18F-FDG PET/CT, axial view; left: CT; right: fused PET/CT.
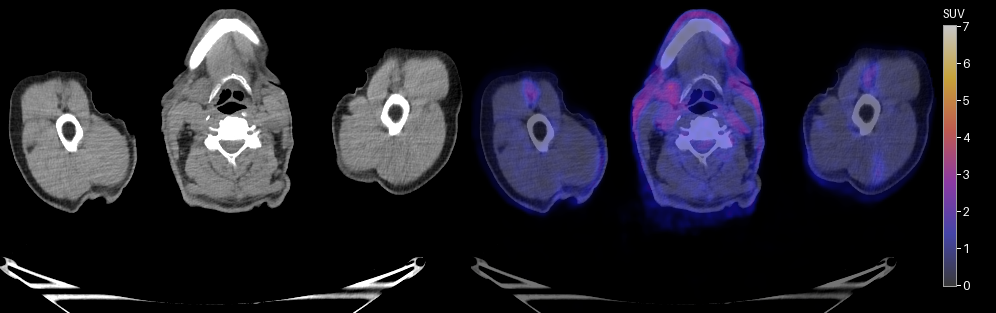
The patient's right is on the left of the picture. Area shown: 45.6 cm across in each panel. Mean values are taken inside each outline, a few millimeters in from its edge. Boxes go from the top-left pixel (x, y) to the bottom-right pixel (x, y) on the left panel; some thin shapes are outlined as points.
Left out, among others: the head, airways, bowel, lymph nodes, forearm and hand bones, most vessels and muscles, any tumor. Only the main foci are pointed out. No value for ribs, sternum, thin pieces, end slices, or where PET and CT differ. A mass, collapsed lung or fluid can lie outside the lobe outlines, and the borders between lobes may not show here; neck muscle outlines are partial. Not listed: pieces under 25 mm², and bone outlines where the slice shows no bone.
Level of the middle cervical spine.
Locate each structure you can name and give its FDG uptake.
| Structure | Location | Uptake |
|---|---|---|
| left humerus | (382, 93) to (408, 134) | SUVmean 0.3 |
| right humerus | (56, 113) to (82, 150) | SUVmean 0.4 |
| cervical vertebra | (205, 119) to (259, 163) | SUVmean 1.3 |